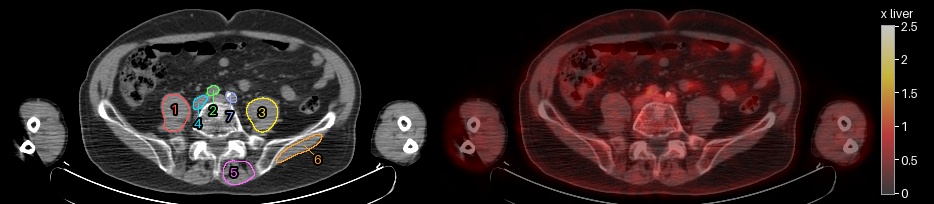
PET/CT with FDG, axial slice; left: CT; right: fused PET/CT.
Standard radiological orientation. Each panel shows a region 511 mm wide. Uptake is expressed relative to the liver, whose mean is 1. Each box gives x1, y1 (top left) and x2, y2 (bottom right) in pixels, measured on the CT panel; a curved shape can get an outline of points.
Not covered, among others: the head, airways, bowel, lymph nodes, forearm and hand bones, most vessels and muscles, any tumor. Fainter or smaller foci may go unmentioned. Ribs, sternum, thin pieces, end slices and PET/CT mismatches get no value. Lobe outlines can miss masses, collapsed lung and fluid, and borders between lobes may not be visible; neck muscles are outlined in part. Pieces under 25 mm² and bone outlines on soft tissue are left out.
Level of the iliac crests.
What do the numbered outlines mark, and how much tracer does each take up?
1: right psoas muscle, about 0.4 x liver
2: right common iliac artery
3: left psoas muscle, about 0.4 x liver
4: right common iliac vein
5: left paraspinal muscles, about 0.4 x liver
6: left gluteus medius, about 0.2 x liver
7: left common iliac artery
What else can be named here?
Left common iliac vein: x1=210 y1=95 x2=225 y2=101
Right paraspinal muscles: x1=176 y1=155 x2=211 y2=183; about 0.4 x liver
Right gluteus medius: outline 109,124 146,144 153,154 153,159 146,158 120,140 110,130; about 0.3 x liver
Left iliac bone: outline 330,112 334,114 331,126 285,146 270,167 259,173 256,166 266,144 272,140 301,135; about 0.5 x liver
Right iliac bone: outline 102,100 107,101 112,111 131,129 150,139 161,140 169,147 173,163 170,172 160,167 153,151 144,141 101,116 98,110; about 0.4 x liver
Sacrum: x1=247 y1=136 x2=262 y2=147 and x1=191 y1=142 x2=204 y2=156 and x1=231 y1=141 x2=244 y2=155 and x1=171 y1=137 x2=184 y2=147
Vertebra: x1=193 y1=103 x2=243 y2=136 and outline 230,147 235,147 239,153 237,156 221,159 217,174 214,174 213,171 215,162 212,158 196,157 201,148 217,158 226,153; about 0.6 x liver